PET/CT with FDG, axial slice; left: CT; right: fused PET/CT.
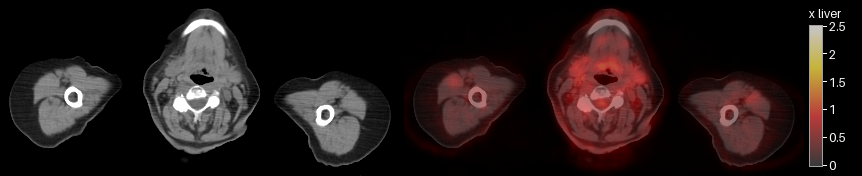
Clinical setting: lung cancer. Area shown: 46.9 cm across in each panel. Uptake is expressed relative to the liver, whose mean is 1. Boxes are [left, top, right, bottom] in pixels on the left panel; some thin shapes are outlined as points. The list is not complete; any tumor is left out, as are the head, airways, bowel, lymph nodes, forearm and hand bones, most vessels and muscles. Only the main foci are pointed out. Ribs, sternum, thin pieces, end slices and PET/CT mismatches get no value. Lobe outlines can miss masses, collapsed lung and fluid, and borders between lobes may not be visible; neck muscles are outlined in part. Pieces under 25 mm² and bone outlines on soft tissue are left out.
Middle of the neck.
Structures:
- Left humerus: [316, 105, 334, 125]; mean uptake 0.4 times the liver's
- Right humerus: [64, 87, 81, 107]; mean uptake 0.4 times the liver's
- Cervical vertebrae (parts of two levels): [187, 86, 205, 97] and [174, 96, 187, 110] and [209, 97, 216, 100] and [184, 99, 217, 120]